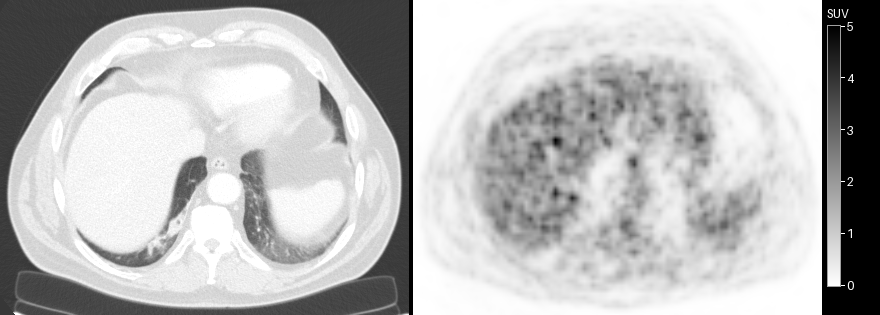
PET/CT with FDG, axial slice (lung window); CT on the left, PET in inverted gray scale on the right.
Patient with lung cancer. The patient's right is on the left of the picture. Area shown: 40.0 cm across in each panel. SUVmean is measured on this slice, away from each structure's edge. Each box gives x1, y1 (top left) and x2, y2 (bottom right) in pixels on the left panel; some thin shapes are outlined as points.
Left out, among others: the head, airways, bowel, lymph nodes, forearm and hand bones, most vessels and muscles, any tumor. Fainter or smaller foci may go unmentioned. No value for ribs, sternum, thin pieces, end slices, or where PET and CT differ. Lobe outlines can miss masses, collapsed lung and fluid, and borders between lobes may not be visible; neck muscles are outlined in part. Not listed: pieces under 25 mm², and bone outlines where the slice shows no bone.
Lower chest and upper abdomen.
On this slice:
- Liver: x1=64 y1=94 x2=190 y2=248; SUVmean about 2.1
- Left lower lobe: outline 255,149 261,149 268,157 265,174 271,216 283,239 299,243 303,251 307,245 324,242 342,226 336,239 310,261 299,264 271,261 249,242 243,225 245,188 240,177 243,171 241,157; SUVmean about 0.6, well below the liver
- Right lower lobe: outline 195,157 205,158 207,174 194,186 183,209 168,222 178,221 176,239 157,261 140,267 126,267 100,256 86,244 80,234 94,245 112,252 133,252 145,246 165,224 181,165; SUVmean about 0.5, well below the liver
- Right middle lobe: x1=81 y1=68 x2=120 y2=99
- Left upper lobe: x1=320 y1=83 x2=345 y2=144
- Spleen: x1=271 y1=180 x2=344 y2=233; SUVmean about 1.7, below the liver
- Myocardium: x1=237 y1=83 x2=294 y2=142; SUVmean about 1.9, similar to the liver
- Right ventricle: x1=195 y1=63 x2=288 y2=114; SUVmean about 1.8, similar to the liver
- Aorta: x1=208 y1=172 x2=240 y2=204; SUVmean about 1.7, below the liver
- Inferior vena cava: x1=174 y1=129 x2=204 y2=159; SUVmean about 1.8, similar to the liver
- Left deep back muscles: x1=217 y1=258 x2=270 y2=290; SUVmean about 0.9
- Right deep back muscles: x1=154 y1=257 x2=207 y2=288; SUVmean about 0.7
- Sternum: x1=192 y1=39 x2=213 y2=46
- Vertebrae (parts of two levels): x1=192 y1=206 x2=231 y2=251 and x1=200 y1=251 x2=222 y2=276
- Right ribs: x1=75 y1=71 x2=96 y2=94 and x1=52 y1=120 x2=60 y2=151 and x1=54 y1=180 x2=63 y2=211 and x1=165 y1=232 x2=192 y2=263 and outline 75,242 83,243 101,262 111,268 140,276 131,279 98,267 81,253
- Left ribs: x1=315 y1=69 x2=327 y2=79 and x1=346 y1=108 x2=357 y2=139 and x1=355 y1=163 x2=362 y2=197 and x1=315 y1=225 x2=353 y2=267 and outline 235,232 238,233 246,247 268,268 258,267 241,256 232,241